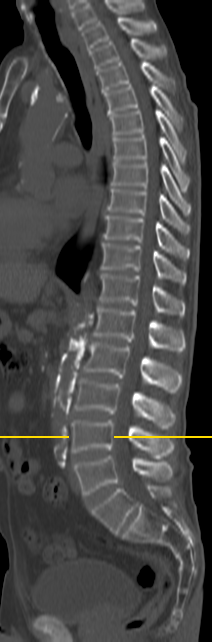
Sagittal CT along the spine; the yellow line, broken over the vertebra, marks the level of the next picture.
The line crosses the L4 vertebral body.
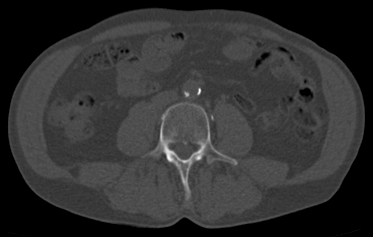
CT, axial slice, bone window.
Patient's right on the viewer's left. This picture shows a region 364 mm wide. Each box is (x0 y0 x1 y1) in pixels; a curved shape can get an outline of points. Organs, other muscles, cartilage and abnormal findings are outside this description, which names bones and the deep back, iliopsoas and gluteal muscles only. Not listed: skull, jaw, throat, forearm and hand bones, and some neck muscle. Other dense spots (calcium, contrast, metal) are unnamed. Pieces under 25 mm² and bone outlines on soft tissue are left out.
On this slice:
L4 vertebra: outline 184,102 194,103 205,111 211,146 218,153 236,160 236,164 223,159 207,162 203,155 194,161 186,179 188,199 184,195 180,171 174,163 167,161 163,152 159,156 150,155 160,142 161,117 169,106
Left deep back muscles: (194 167 256 216)
Right deep back muscles: (112 163 182 216)
Left psoas: (215 103 249 153)
Right psoas: (118 103 157 153)